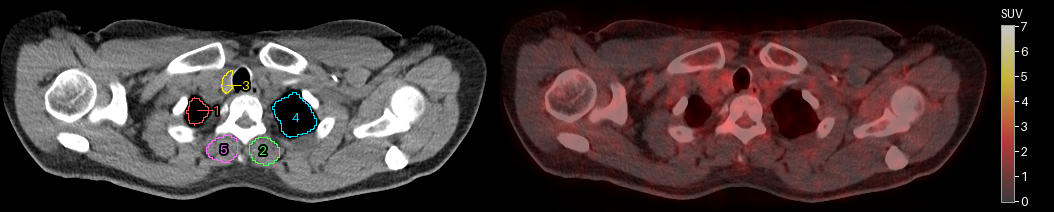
[18F]FDG PET/CT, axial slice; CT on the left, PET fused with CT on the right.
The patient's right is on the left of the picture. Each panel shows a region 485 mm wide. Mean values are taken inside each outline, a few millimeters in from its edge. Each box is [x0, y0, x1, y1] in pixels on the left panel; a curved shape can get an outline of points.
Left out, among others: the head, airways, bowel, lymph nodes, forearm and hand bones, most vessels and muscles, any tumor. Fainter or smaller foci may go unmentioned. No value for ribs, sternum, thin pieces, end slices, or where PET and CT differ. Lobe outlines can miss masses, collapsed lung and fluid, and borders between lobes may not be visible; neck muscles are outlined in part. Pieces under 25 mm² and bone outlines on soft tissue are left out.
The slice passes through the thoracic inlet.
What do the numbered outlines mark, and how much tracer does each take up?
1: right upper lobe
2: left deep back muscles, SUVmean 0.8
3: right thyroid lobe
4: left upper lobe, SUVmean 0.7
5: right deep back muscles, SUVmean 0.7
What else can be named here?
Left thyroid lobe: [251, 67, 263, 76]
Left clavicle: [260, 44, 308, 73]; SUVmean 1.3
Right clavicle: [166, 43, 224, 74]; SUVmean 1.3
Left humerus: [388, 85, 423, 124]; SUVmean 0.8
Right humerus: [45, 69, 96, 123]; SUVmean 0.9
Left scapula: [354, 108, 410, 138] and [385, 146, 407, 169]; SUVmean 1.2
Right scapula: [86, 84, 126, 124] and [57, 132, 88, 151]; SUVmean 1.1
Vertebra: [215, 95, 265, 142]; SUVmean 1.6
Right ribs: [174, 98, 187, 114] and [169, 126, 193, 140]
Left ribs: [303, 90, 317, 108] and [317, 118, 333, 137]